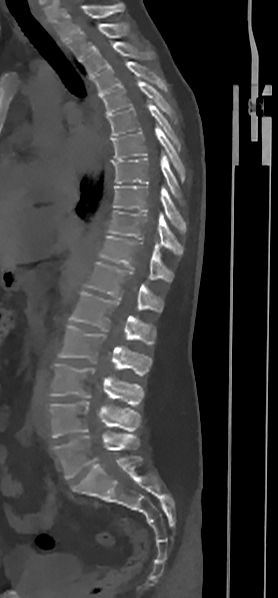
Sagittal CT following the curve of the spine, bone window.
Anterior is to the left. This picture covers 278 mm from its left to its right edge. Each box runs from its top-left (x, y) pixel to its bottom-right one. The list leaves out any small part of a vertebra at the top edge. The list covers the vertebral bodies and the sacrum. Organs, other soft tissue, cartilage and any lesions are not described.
The C7 vertebra is at (45, 1) to (63, 19) (only partly shown). The T1 vertebra is at (56, 14) to (77, 37). T2 at (69, 32) to (91, 55). T3: (84, 50) to (105, 71). T4 at (96, 68) to (116, 90). T5 at (103, 86) to (129, 109). T6 at (108, 108) to (137, 133). T7: (114, 132) to (146, 157). The T8 vertebra is at (115, 158) to (147, 181). T9: (114, 184) to (147, 209). T10 at (110, 210) to (146, 235). T11: (103, 236) to (139, 264). T12: (90, 263) to (129, 295). The L1 vertebra is at (73, 292) to (114, 327). L2: (63, 326) to (104, 357). L3 at (53, 362) to (91, 395). The L4 vertebra is at (51, 400) to (88, 433). The L5 vertebra is at (57, 434) to (94, 475). Sacrum and coccyx at (72, 456) to (175, 585).